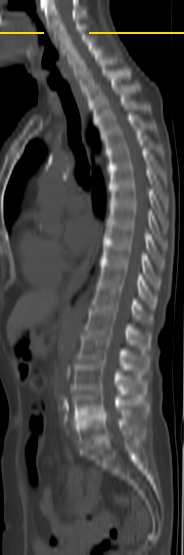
Sagittal CT along the spine; the yellow line, broken over the vertebra, marks the level of the next picture.
Level: C3.
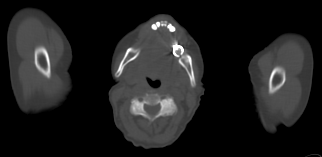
Transverse CT slice, bone window.
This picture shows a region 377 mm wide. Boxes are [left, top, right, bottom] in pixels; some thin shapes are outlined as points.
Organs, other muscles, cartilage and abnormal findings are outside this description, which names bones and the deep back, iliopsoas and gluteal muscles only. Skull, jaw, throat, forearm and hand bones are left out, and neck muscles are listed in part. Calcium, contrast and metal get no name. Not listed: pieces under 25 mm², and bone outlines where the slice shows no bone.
The C3 vertebra is at [131, 94, 174, 124]. Part of C4 at [130, 105, 133, 113] and [171, 104, 176, 111]. Left humerus: [268, 66, 285, 94]. Right humerus: [34, 45, 50, 78].